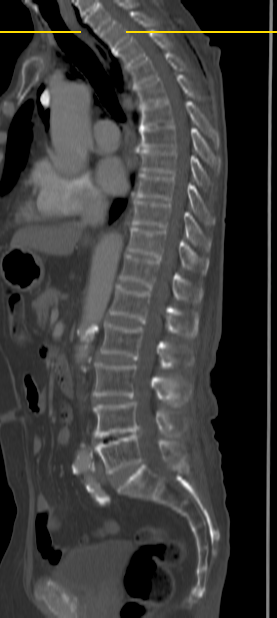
The yellow line on this side view shows where the following axial slice lies.
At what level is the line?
Level: T2.
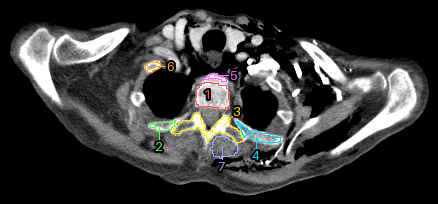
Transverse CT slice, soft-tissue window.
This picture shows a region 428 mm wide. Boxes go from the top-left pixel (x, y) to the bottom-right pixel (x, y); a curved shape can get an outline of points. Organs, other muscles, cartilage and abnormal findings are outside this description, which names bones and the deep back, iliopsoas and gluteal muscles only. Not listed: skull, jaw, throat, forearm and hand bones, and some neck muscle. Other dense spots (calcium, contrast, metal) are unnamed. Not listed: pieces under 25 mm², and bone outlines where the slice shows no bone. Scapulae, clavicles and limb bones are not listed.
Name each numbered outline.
1: T2 vertebra
2: right 3rd rib
3: T3 vertebra
4: left 3rd rib
5: T1 vertebra
6: right 1st rib
7: left deep back muscles
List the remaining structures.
Left 1st rib: (267, 77) to (280, 90)
Left 2nd rib: (278, 111) to (291, 122)
Right 2nd rib: (132, 93) to (144, 106)
Right deep back muscles: (169, 131) to (200, 156)